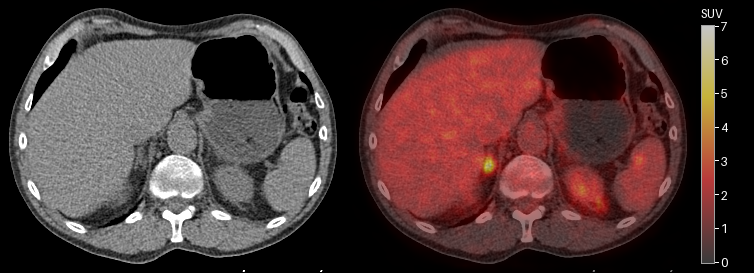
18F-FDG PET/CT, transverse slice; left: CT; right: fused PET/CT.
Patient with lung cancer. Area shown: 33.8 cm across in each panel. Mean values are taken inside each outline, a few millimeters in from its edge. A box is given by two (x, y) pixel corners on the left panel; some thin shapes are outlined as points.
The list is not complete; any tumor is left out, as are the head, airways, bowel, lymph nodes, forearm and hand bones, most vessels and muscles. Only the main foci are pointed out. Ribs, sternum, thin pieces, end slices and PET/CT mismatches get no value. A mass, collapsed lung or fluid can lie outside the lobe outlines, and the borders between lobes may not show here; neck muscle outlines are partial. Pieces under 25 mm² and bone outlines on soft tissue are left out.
Lower chest and upper abdomen.
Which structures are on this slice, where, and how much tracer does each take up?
Right adrenal gland (135, 147)-(141, 168): no mean, as the focus overlaps it. Left kidney (215, 165)-(254, 201): SUVmean about 2.5, above the liver. The right kidney is at (110, 185)-(129, 205). Liver (27, 39)-(195, 217): SUVmean about 2.1. The right lower lobe is at outline (69, 44) (71, 49) (63, 66) (33, 101) (39, 79) (45, 70) (58, 60) (65, 45). The spleen is at (263, 138)-(315, 211), SUVmean about 1.8, similar to the liver. Stomach (190, 35)-(285, 161): SUVmean about 0.4, well below the liver. Aorta, (167, 122)-(197, 152), SUVmean about 1.6, below the liver. The inferior vena cava is at (130, 122)-(151, 143), SUVmean about 1.8, similar to the liver. Left deep back muscles, (184, 216)-(260, 246), SUVmean about 0.6. Right deep back muscles (96, 218)-(169, 248): SUVmean about 0.6. Vertebrae (parts of two levels) at (155, 155)-(200, 177) and (152, 189)-(174, 197) and (162, 210)-(191, 241). Right ribs at (45, 56)-(54, 68) and (25, 93)-(32, 109) and (19, 133)-(26, 148) and (29, 181)-(38, 198) and (126, 212)-(141, 222) and (65, 221)-(84, 232). Left ribs: (315, 93)-(323, 106) and (319, 125)-(326, 138) and (310, 176)-(320, 194) and (212, 211)-(231, 218) and (267, 216)-(285, 226).
Focal uptake over the right adrenal gland, at (134, 159)-(143, 171): peak SUV 6.2 in this picture.